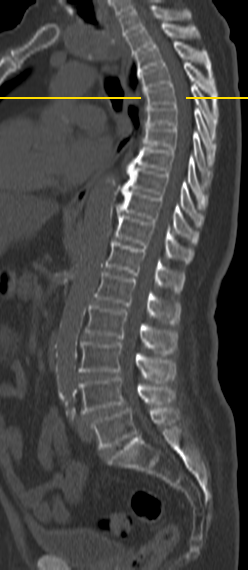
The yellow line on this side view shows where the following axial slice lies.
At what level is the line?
The line runs through the body of T5.
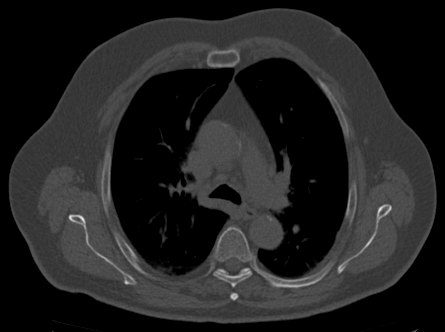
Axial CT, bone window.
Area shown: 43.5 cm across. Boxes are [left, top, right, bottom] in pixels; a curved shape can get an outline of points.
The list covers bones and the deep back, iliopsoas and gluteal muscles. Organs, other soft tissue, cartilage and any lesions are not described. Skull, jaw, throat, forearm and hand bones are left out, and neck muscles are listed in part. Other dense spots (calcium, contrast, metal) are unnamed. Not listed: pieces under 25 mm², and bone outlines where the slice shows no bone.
[{"structure": "part of T4", "location": "[230, 293, 237, 300]"}, {"structure": "T5 vertebra", "location": "[215, 227, 251, 261] and [213, 271, 251, 286]"}, {"structure": "sternum", "location": "[207, 49, 239, 66]"}, {"structure": "left scapula", "location": "outline 384,204 389,204 391,209 379,220 371,242 338,272 338,266 356,254 371,237 375,228 377,210"}, {"structure": "right scapula", "location": "outline 71,214 79,214 84,218 88,241 92,247 131,276 134,283 125,283 122,274 88,246 83,227 69,219"}, {"structure": "left deep back muscles", "location": "[239, 279, 277, 300]"}, {"structure": "right deep back muscles", "location": "[193, 279, 228, 298]"}, {"structure": "right ribs", "location": "[102, 150, 110, 215] and [116, 233, 148, 274] and [209, 256, 215, 271]"}, {"structure": "left ribs", "location": "[320, 80, 346, 138] and [346, 184, 355, 224] and outline 253,257 262,270 288,281 310,277 330,264 323,277 315,282 297,286 278,285 251,265"}]